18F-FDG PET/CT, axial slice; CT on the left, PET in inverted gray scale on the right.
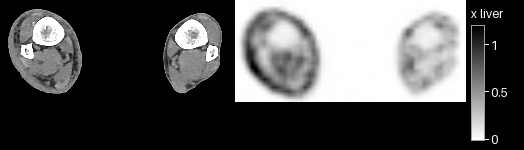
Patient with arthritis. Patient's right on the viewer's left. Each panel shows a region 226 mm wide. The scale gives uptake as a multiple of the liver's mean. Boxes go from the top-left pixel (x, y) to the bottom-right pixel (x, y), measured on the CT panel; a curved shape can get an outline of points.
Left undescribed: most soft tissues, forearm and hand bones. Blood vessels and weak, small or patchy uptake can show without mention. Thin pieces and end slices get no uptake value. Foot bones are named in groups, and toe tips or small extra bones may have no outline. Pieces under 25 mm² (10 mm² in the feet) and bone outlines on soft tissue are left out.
Lower legs.
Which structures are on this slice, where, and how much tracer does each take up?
[{"structure": "left fibula", "location": "(206, 46) to (218, 62)"}, {"structure": "right fibula", "location": "(21, 44) to (33, 59)"}, {"structure": "left tibia", "location": "(174, 20) to (207, 51)", "uptake": "mean uptake 0.1 times the liver's"}, {"structure": "right tibia", "location": "(33, 17) to (64, 46)", "uptake": "mean uptake 0.1 times the liver's"}]